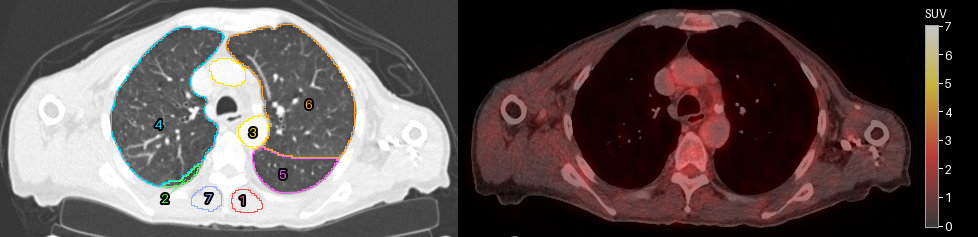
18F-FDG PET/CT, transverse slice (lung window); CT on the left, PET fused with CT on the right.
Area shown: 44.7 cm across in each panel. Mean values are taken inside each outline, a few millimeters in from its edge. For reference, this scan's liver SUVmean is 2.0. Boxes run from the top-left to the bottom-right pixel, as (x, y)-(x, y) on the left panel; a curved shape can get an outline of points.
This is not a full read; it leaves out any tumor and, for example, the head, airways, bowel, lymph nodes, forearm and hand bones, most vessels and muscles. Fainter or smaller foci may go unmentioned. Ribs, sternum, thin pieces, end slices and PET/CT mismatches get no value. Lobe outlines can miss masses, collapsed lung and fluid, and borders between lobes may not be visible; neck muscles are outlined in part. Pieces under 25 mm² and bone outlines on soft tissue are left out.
Chest.
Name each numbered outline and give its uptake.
1: left paraspinal muscles, mean SUV 1.1
2: lower lobe of the right lung
3: aorta, mean SUV 1.6, below the liver
4: upper lobe of the right lung, mean SUV 0.4, well below the liver
5: lower lobe of the left lung, mean SUV 0.5, well below the liver
6: upper lobe of the left lung, mean SUV 0.4, well below the liver
7: right paraspinal muscles, mean SUV 0.9
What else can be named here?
Left humerus: (402, 120)-(426, 146); mean SUV 0.7
Right humerus: (39, 94)-(63, 123); mean SUV 0.6
Left scapula: outline (344, 183) (348, 183) (351, 189) (346, 198) (330, 200) (316, 213) (301, 217) (303, 212) (315, 211)
Right scapula: outline (104, 163) (109, 164) (138, 200) (152, 210) (151, 214) (128, 191) (120, 186) (109, 184) (102, 177) (100, 167); mean SUV 1.1
Sternum: (217, 13)-(257, 30)
Vertebra: (212, 133)-(245, 171) and (209, 173)-(245, 200); mean SUV 2.0
Right ribs: (112, 67)-(127, 89) and (103, 116)-(110, 139) and (115, 158)-(133, 182) and (175, 192)-(183, 195)
Left ribs: (339, 64)-(354, 86) and (355, 110)-(362, 135) and (332, 152)-(350, 179)